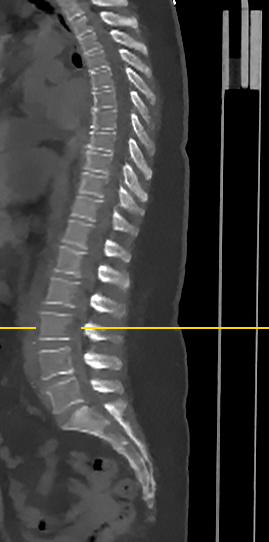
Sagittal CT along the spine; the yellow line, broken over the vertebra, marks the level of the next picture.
The line runs through the body of L3.
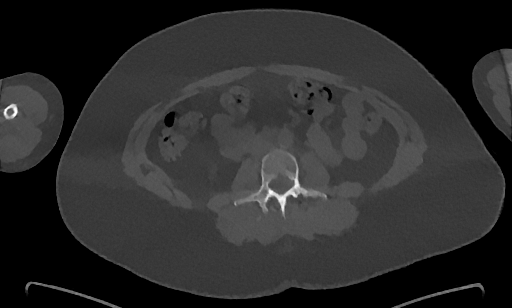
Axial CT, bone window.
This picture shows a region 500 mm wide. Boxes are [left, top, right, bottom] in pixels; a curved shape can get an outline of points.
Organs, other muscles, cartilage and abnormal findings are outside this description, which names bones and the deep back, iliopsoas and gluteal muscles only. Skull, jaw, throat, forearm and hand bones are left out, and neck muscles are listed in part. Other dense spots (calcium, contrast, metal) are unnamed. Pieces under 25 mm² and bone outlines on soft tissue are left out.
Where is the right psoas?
At [234, 158, 257, 189].
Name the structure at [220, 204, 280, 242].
Right deep back muscles.
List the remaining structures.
Left psoas: [300, 153, 328, 186]
Left deep back muscles: [289, 196, 353, 237]
L3 vertebra: outline 275,151 289,152 298,163 297,179 273,177 268,183 272,191 281,195 297,186 297,196 288,197 284,206 284,222 281,206 275,197 235,205 238,198 259,193 262,158 and [316, 192, 324, 197]